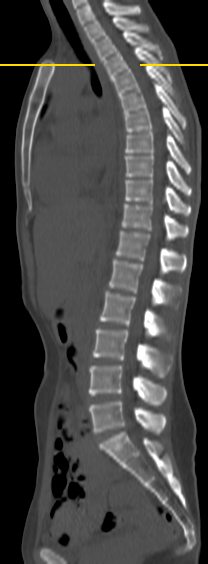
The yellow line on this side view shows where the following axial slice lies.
The slice is at T4.
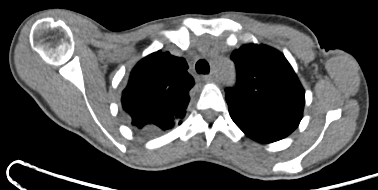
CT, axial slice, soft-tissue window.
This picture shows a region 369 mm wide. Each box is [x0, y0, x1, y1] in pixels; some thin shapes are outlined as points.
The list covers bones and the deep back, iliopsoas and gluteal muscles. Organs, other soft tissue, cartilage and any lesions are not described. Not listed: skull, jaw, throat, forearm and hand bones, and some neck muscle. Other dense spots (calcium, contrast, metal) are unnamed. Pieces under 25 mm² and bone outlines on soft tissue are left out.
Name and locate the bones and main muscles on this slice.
Structures:
T4 vertebra: [197, 84, 225, 111] and [202, 127, 218, 143]
Part of T5: [180, 115, 205, 140] and [213, 117, 239, 140]
Left 2nd rib: [284, 50, 297, 72]
Left 3rd rib: [306, 92, 311, 104]
Left 4th rib: [299, 116, 308, 131]
Left 5th rib: [267, 139, 292, 151] and [224, 110, 243, 136]
Right 1st rib: [142, 42, 161, 55]
Right 2nd rib: [113, 67, 124, 88]
Right 3rd rib: [112, 104, 117, 115]
Right 4th rib: [121, 127, 132, 138]
Right 5th rib: outline 191,114 190,123 178,136 160,146 146,147 148,142 174,130
Sternum: [183, 18, 234, 35]
Left clavicle: [227, 35, 236, 44]
Right clavicle: [161, 27, 189, 48]
Right humerus: [30, 18, 73, 65]
Left scapula: outline 336,109 340,110 340,116 329,123 319,142 301,159 301,168 298,171 274,169 277,163 291,160 310,148 324,128 327,113
Right scapula: outline 75,56 93,113 104,129 124,146 124,151 96,122 82,93 61,74 60,68
Left deep back muscles: [213, 135, 237, 154]
Right deep back muscles: [178, 133, 204, 151]